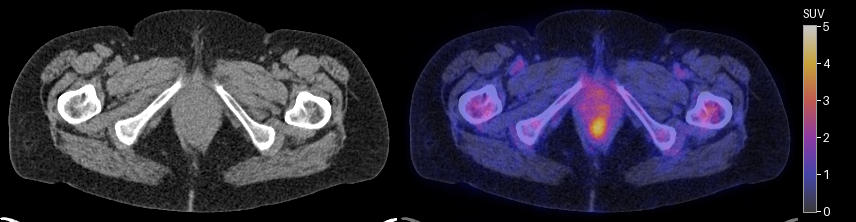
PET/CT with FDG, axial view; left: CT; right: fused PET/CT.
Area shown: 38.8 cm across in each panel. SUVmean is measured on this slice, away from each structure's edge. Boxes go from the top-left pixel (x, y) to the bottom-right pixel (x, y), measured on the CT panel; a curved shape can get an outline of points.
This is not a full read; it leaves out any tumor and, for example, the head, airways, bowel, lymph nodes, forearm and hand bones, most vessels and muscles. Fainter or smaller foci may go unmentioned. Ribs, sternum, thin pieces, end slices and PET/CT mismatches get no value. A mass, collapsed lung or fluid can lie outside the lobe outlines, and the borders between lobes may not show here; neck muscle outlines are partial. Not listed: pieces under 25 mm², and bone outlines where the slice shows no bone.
Pelvis.
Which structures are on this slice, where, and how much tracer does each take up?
Structures:
Left gluteus maximus: (227, 136) to (337, 184); SUVmean about 0.6
Right gluteus maximus: (58, 133) to (163, 183); SUVmean about 0.6
Right iliopsoas: (93, 79) to (98, 84)
Left inferior pubic (ischiopubic) ramus and ischium: outline (211, 84) (220, 85) (229, 93) (248, 118) (274, 130) (274, 140) (267, 149) (259, 149) (253, 143) (244, 125); SUVmean about 1.4
Right inferior pubic (ischiopubic) ramus and ischium: outline (179, 79) (181, 86) (141, 125) (135, 140) (130, 144) (119, 140) (116, 124) (140, 115); SUVmean about 1.4
Left femur: (286, 91) to (331, 129); SUVmean about 1.6
Right femur: (57, 84) to (100, 124); SUVmean about 1.6
Further areas of uptake in the abdomen or pelvis: (193, 122) to (199, 132); peak SUV 4.3 in this picture.